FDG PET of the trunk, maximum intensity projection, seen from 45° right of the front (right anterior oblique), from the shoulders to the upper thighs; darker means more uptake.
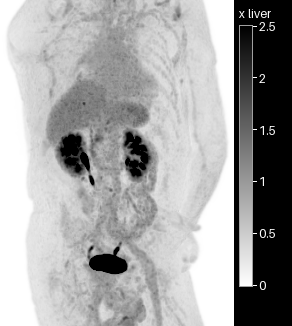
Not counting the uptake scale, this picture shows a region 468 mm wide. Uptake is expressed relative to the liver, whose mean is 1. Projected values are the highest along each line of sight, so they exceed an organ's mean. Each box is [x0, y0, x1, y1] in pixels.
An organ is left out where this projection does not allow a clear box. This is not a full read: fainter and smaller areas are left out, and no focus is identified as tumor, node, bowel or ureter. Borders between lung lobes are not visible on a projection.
| Structure | Location | Uptake |
|---|---|---|
| liver | [44, 81, 145, 154] | projected value about 1.2 x the liver's mean |
| left kidney | [119, 126, 155, 183] | peak above 2.5 times the liver's mean, the top of the scale |
| right kidney | [53, 130, 94, 181] | peak above 2.5 times the liver's mean, the top of the scale |
| urinary bladder | [87, 252, 129, 274] | peak above 2.5 times the liver's mean, the top of the scale |
Further increased uptake at [88, 174, 95, 185] and [112, 245, 120, 255] (brightest of these: peak above 2.5 times the liver's mean, the top of the scale) lies outside the named organs, though on this projection it may overlap them.